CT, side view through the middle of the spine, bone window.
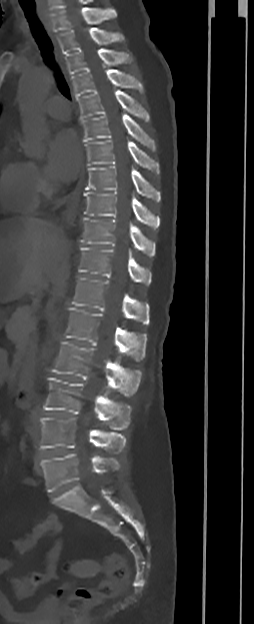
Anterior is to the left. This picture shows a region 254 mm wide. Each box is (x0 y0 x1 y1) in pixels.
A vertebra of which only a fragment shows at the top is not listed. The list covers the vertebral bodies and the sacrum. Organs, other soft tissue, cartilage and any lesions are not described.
[{"structure": "T1", "location": "(52 12 70 29)"}, {"structure": "T2", "location": "(59 32 76 50)"}, {"structure": "T3", "location": "(66 52 85 71)"}, {"structure": "T4", "location": "(72 72 93 94)"}, {"structure": "T5", "location": "(78 94 102 117)"}, {"structure": "T6", "location": "(83 117 109 139)"}, {"structure": "T7", "location": "(86 141 113 163)"}, {"structure": "T8", "location": "(89 168 116 189)"}, {"structure": "T9", "location": "(86 194 115 215)"}, {"structure": "T10", "location": "(83 220 113 243)"}, {"structure": "T11", "location": "(80 248 112 275)"}, {"structure": "T12", "location": "(74 278 106 307)"}, {"structure": "L1", "location": "(66 308 101 342)"}, {"structure": "L2", "location": "(56 344 91 377)"}, {"structure": "L3", "location": "(46 380 82 412)"}, {"structure": "L4", "location": "(41 418 76 447)"}, {"structure": "L5", "location": "(42 454 77 490)"}, {"structure": "sacrum and coccyx", "location": "(52 484 146 607)"}]